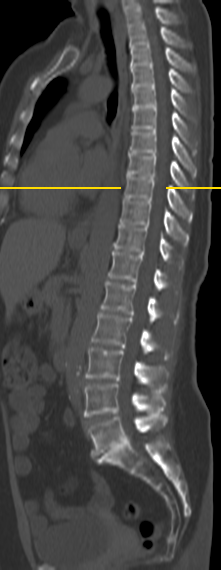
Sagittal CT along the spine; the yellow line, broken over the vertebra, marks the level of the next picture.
The slice is at T9.
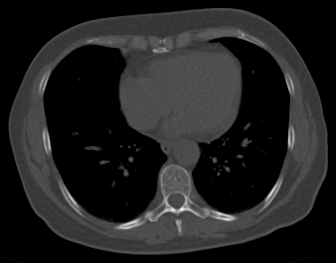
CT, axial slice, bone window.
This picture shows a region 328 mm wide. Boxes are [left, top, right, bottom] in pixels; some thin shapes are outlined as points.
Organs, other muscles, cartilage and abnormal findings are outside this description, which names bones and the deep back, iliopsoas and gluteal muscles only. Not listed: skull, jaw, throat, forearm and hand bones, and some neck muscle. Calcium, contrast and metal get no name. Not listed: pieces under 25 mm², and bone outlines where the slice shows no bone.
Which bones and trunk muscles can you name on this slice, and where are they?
On this slice:
Part of T8: [176, 219, 180, 232]
T9 vertebra: [150, 165, 204, 221]
Left 5th rib: [238, 31, 263, 45]
Left 6th rib: [286, 74, 294, 95]
Left 7th rib: [289, 125, 294, 150]
Left 8th rib: [258, 177, 281, 212]
Left 9th rib: [201, 206, 235, 219]
Right 6th rib: [39, 73, 49, 95]
Right 7th rib: [42, 130, 51, 155]
Right 8th rib: [59, 180, 84, 216]
Right 9th rib: [116, 210, 152, 229]
Sternum: [154, 44, 169, 52]
Left deep back muscles: [182, 214, 221, 235]
Right deep back muscles: [139, 216, 175, 238]